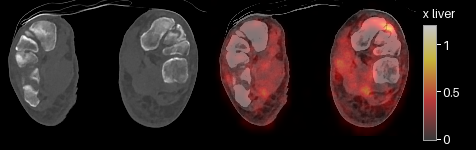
18F-FDG PET/CT, transverse slice (bone window); CT on the left, PET fused with CT on the right.
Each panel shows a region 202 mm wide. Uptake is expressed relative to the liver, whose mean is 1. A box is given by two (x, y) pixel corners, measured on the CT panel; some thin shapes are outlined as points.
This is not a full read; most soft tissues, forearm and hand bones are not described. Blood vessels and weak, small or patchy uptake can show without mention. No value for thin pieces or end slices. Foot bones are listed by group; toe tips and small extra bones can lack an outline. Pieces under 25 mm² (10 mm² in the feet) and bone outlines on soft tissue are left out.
Ankle or foot level.
| Structure | Location | Uptake |
|---|---|---|
| right tarsal and metatarsal bones | (15, 20)-(55, 106) | mean uptake 0.1 times the liver's |
| left tarsal bones | (141, 16)-(189, 83) | mean uptake 0.2 times the liver's |